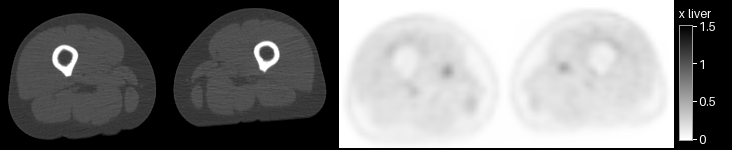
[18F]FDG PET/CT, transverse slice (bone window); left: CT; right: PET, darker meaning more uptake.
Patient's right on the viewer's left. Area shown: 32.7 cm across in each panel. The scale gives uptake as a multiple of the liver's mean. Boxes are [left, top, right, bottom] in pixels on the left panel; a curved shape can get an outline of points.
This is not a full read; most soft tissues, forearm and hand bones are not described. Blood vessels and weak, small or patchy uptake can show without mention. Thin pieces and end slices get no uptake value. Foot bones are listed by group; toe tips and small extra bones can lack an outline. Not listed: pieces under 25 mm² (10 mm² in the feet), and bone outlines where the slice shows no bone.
The slice passes through the thighs.
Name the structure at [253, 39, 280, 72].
Left femur, mean uptake 0.1 times the liver's.
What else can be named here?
Right femur: [51, 43, 78, 77]; mean uptake 0.1 times the liver's